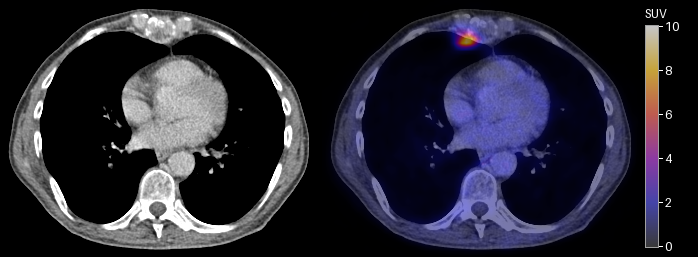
PET/CT with FDG, transverse slice; left: CT; right: fused PET/CT.
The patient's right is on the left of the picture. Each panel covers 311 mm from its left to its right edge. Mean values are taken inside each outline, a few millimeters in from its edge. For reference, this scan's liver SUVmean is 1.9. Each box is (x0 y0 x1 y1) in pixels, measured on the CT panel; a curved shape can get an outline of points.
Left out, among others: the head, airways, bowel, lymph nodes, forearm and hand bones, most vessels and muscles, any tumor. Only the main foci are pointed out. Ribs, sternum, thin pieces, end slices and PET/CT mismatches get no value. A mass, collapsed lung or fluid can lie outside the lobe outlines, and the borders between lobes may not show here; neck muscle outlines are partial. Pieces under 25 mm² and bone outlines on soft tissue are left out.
Chest.
Left lower lobe (180 130 282 223): SUVmean 0.4, well below the liver. Right lower lobe, (43 132 156 223), SUVmean 0.5, well below the liver. Right middle lobe, (41 44 166 145), SUVmean 0.4, well below the liver. The left upper lobe is at (173 35 283 137), SUVmean 0.3, well below the liver. Right upper lobe, (58 32 133 72), SUVmean 0.1, well below the liver. Myocardium, (180 75 231 131), SUVmean 1.5, below the liver. Left atrium (137 113 206 149): SUVmean 1.8, similar to the liver. Right atrium (120 76 152 125): SUVmean 1.5, below the liver. Left ventricle (177 89 217 123): SUVmean 1.5, below the liver. Right ventricle (150 56 205 91): SUVmean 1.2, below the liver. Aorta, (169 152 194 175) and (157 93 174 117), SUVmean 1.9, similar to the liver. Left deep back muscles, (163 224 202 245), SUVmean 1.0. The right deep back muscles are at (121 224 152 240), SUVmean 0.8. Sternum at (151 24 166 32). Vertebrae (parts of two levels), (138 170 188 229) and (153 224 162 235), SUVmean 1.5. The right ribs are at (41 70 54 88) and (33 103 42 118) and (35 132 42 157) and (50 178 72 219) and (104 202 139 228). Left ribs: (227 36 236 45) and (269 72 282 89) and (283 99 289 114) and (284 127 291 146) and (257 164 280 209) and outline 176,200 195,219 213,226 229,228 211,232 192,228 175,208.
A focus of increased uptake lies in the chest, near the midline, next to the right middle lobe and the right upper lobe, at (133 29 159 48); peak SUV 8.9 in this picture.